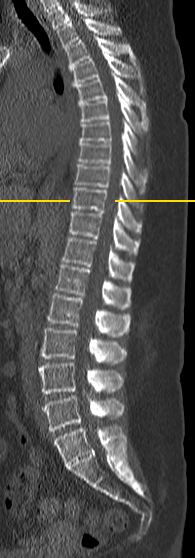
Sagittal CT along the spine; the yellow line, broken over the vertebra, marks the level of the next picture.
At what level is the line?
The line runs through the body of T10.
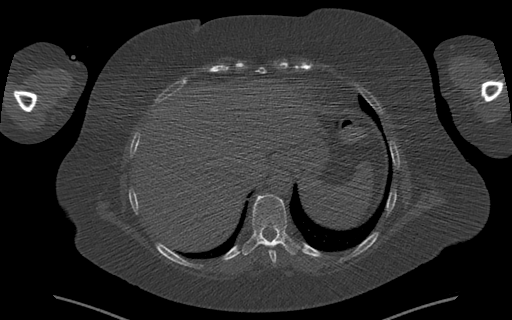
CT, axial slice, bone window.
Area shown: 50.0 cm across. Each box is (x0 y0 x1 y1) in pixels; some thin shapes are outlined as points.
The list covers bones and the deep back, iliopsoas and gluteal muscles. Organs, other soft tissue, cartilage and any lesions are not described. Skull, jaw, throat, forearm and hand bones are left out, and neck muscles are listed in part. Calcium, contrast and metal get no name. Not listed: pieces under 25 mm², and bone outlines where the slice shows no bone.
The part of T9 is at (269 250 275 262). T10 vertebra at (242 194 297 254). Left 6th rib at (358 89 382 113). The left 7th rib is at (389 141 399 168). The left 8th rib is at (386 189 396 214). The left 9th rib is at (340 232 377 262). Left 10th rib: (295 241 319 256). The right 6th rib is at (155 78 187 102). Right 7th rib: (131 132 139 156). Right 8th rib at (129 189 137 214). Right 9th rib: (155 243 202 268). The right 10th rib is at (223 242 244 260). The sternum is at (258 67 265 72). Left humerus at (480 80 503 101). Right humerus at (13 90 37 112). Left deep back muscles at (277 249 317 271). Right deep back muscles: (224 248 268 273).